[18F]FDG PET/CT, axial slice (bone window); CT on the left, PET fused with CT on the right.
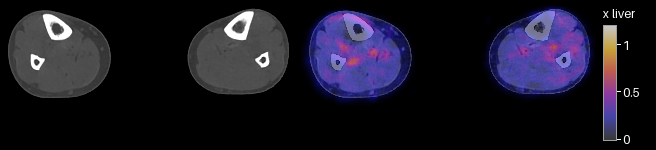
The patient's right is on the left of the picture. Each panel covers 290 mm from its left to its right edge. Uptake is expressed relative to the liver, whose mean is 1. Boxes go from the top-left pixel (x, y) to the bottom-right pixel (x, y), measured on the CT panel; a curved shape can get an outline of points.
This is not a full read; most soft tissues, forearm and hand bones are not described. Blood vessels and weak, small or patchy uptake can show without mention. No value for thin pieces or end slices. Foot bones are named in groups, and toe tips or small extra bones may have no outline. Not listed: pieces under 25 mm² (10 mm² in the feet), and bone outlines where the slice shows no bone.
The slice passes through the lower legs.
[{"structure": "left fibula", "location": "(255, 52) to (269, 68)"}, {"structure": "right fibula", "location": "(30, 53) to (45, 69)"}, {"structure": "left tibia", "location": "(224, 10) to (254, 40)", "uptake": "mean uptake 0.1 times the liver's"}, {"structure": "right tibia", "location": "(43, 13) to (71, 40)", "uptake": "mean uptake 0.2 times the liver's"}]